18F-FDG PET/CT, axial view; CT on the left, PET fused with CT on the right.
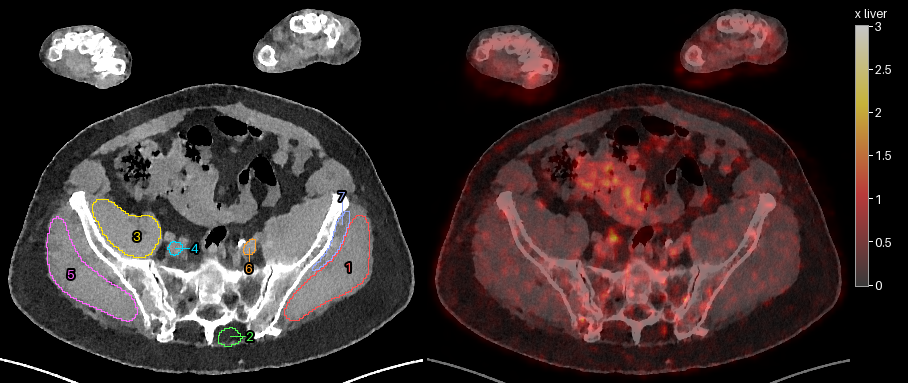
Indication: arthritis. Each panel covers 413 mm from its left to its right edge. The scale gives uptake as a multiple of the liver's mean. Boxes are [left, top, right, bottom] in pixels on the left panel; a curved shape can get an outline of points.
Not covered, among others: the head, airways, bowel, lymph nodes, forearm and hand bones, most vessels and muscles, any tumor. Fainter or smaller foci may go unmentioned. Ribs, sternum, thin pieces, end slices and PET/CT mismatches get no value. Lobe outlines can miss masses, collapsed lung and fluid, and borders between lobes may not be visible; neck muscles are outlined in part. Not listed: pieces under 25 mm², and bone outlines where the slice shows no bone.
Pelvic level.
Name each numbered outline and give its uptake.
1: left gluteus medius, mean uptake 0.3 times the liver's
2: left deep back muscles, mean uptake 0.3 times the liver's
3: right iliopsoas, mean uptake 0.3 times the liver's
4: right iliac vein
5: right gluteus medius, mean uptake 0.3 times the liver's
6: left iliac vein
7: left gluteus minimus
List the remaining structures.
Left iliac artery: [253, 233, 258, 240]
Right iliac artery: [164, 233, 174, 241]
Right deep back muscles: [178, 324, 202, 344]; mean uptake 0.2 times the liver's
Right gluteus maximus: [87, 313, 108, 324]
Right gluteus minimus: outline 67,211 77,218 81,234 111,270 112,277 79,255 64,221; mean uptake 0.3 times the liver's
Left iliopsoas: [259, 193, 331, 261]; mean uptake 0.3 times the liver's
Left ilium: outline 333,194 344,194 348,206 336,220 330,245 305,270 282,304 275,323 278,334 267,332 253,340 248,335 248,324 267,291 271,267 292,263 310,248 330,211; mean uptake 0.4 times the liver's
Right ilium: outline 78,190 83,190 87,209 101,236 127,257 149,263 150,272 161,290 164,311 173,324 172,340 157,340 145,325 141,307 133,293 91,248 81,218 70,205 71,194; mean uptake 0.5 times the liver's
Sacrum: [151, 261, 270, 342]; mean uptake 0.5 times the liver's